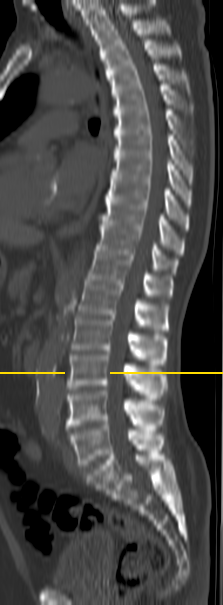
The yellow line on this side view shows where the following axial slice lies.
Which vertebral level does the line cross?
The line crosses the L3 vertebral body.
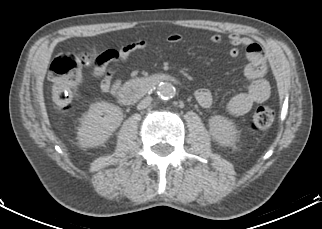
CT, axial slice, soft-tissue window.
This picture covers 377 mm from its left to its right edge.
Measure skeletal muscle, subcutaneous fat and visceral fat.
Subcutaneous fat: 144 cm²
Visceral fat: 205 cm²
Skeletal muscle: 164 cm², mean density 20 HU